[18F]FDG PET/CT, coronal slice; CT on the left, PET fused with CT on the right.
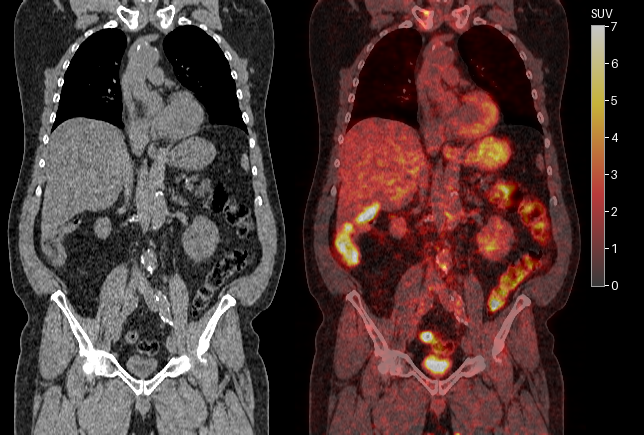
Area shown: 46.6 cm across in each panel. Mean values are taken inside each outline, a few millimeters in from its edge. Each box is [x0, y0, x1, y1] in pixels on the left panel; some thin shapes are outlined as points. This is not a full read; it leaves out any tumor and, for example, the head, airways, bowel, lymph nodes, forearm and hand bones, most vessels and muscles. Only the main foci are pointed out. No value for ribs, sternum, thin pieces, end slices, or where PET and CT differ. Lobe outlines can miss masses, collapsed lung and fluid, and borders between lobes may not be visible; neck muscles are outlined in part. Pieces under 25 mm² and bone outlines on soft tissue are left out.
The plane lies in the middle of the trunk.
On this slice:
Left adrenal gland: [172, 189, 187, 205]
Urinary bladder: [126, 354, 156, 378]; peak above SUV 7, the top of the scale
Left kidney: [182, 216, 219, 260]; SUVmean 2.6
Right kidney: [93, 217, 110, 239]; SUVmean 2.4
Liver: [41, 118, 130, 237]; SUVmean 2.3 away from the foci
Left lower lobe: [212, 97, 246, 132]; SUVmean 0.2
Right lower lobe: [52, 103, 122, 128]; SUVmean 0.4
Right middle lobe: [59, 75, 120, 113]; SUVmean 0.5
Left upper lobe: [163, 26, 235, 123]; SUVmean 0.4
Right upper lobe: [64, 28, 124, 83]; SUVmean 0.5
Pancreas: [190, 178, 211, 196]
Spleen: [241, 154, 248, 171]
Stomach: [161, 137, 216, 170]; SUVmean 3.7; within 1 cm of its outline or inside it: peak SUV 5.6 in this picture
Myocardium: outline 179,90 190,92 197,99 203,111 203,121 188,136 165,138 161,136 160,131 163,133 181,133 193,126 196,121 196,111 186,98 179,98 170,102 172,94; SUVmean 2.6
Left atrium: [148, 105, 166, 128]; SUVmean 2.1
Right atrium: [128, 105, 147, 136]; SUVmean 1.2
Left ventricle: [161, 99, 195, 132]; SUVmean 2.1
Aorta: [128, 47, 158, 110] and [149, 174, 166, 228] and [142, 251, 155, 267]; SUVmean 1.6
Left iliac artery: [156, 291, 172, 323]; SUVmean 2.3
Right iliac artery: outline 135,296 136,305 129,311 128,314 125,315 122,321 118,321 121,309 128,306
Left iliac vein: [138, 281, 158, 312] and [165, 336, 175, 353]; SUVmean 1.7
Right iliac vein: [123, 279, 139, 306] and [113, 322, 120, 340]; SUVmean 1.4
Inferior vena cava: [128, 129, 148, 155] and [123, 165, 132, 200] and [133, 268, 138, 276]; SUVmean 1.7
Portal and splenic vein: [185, 182, 193, 188]
Pulmonary artery: [146, 67, 162, 83]; SUVmean 1.6
Left gluteus medius: [222, 309, 241, 355]; SUVmean 1.2
Right gluteus medius: [38, 311, 59, 366]; SUVmean 1.1
Left gluteus minimus: [212, 319, 227, 359]; SUVmean 0.8
Right gluteus minimus: [60, 311, 73, 351]; SUVmean 1.2
Left iliopsoas: [170, 276, 218, 355] and [196, 367, 217, 402]; SUVmean 1.0
Right iliopsoas: [71, 264, 125, 350] and [68, 379, 83, 402]; SUVmean 1.1
Left hip bone: outline 182,354 189,358 189,368 177,376 165,376 148,395 145,395 143,391 144,381 152,379 159,373 173,356 177,358; SUVmean 1.2
Left ilium: outline 224,294 230,294 235,301 233,305 226,308 219,315 209,336 206,350 198,355 196,349 198,348 199,337 207,324 214,318; SUVmean 1.3
Right ilium, acetabulum and pubic bone: outline 57,289 62,292 66,306 91,341 91,346 94,349 100,349 112,354 118,366 122,367 135,381 141,382 141,391 138,395 117,374 115,376 96,374 87,356 80,355 79,343 71,329 70,322 62,307 57,305 57,302 50,297; SUVmean 1.2
Left clavicle: [157, 6, 173, 27]; SUVmean 1.7
Right clavicle: [117, 6, 137, 29]; SUVmean 1.7 away from the focus
Right femur: [82, 358, 93, 374]
Right ribs: [104, 21, 116, 27] and [85, 30, 91, 36] and [71, 45, 77, 51] and [63, 60, 68, 68] and [57, 79, 62, 85] and [53, 94, 58, 102] and [50, 112, 55, 121] and [43, 135, 47, 141] and [40, 159, 44, 166] and [36, 186, 40, 194]
Left ribs: [179, 17, 190, 23] and [200, 24, 206, 29] and [214, 34, 219, 42] and [225, 52, 230, 59] and [231, 71, 236, 78] and [236, 90, 241, 98] and [243, 112, 247, 123] and [250, 139, 253, 145] and [252, 165, 256, 173] and [255, 197, 260, 203]
On PET there is increased uptake at [191, 242, 199, 250], in or next to the left kidney (peak SUV 5.3 in this picture).
Focal uptake at the edge of the liver, at [60, 202, 83, 222]: peak above SUV 7, the top of the scale. Focal uptake at the edge of the pancreas, at [204, 186, 216, 198]: peak SUV 6.4 in this picture. There is a focus of increased uptake in the right clavicle (peak SUV 4.7 in this picture), at [129, 11, 132, 14]. There is a focus of increased uptake in the liver (peak SUV 4.2 in this picture), at [120, 167, 122, 170]. There is a focus of increased uptake over the pancreas (peak SUV 4.2 in this picture), at [200, 195, 203, 196].
There is also increased uptake at [194, 296, 208, 310], [125, 332, 140, 342], [215, 270, 227, 288], [202, 287, 211, 295] and [240, 223, 247, 228] (highest among them: peak above SUV 7, the top of the scale), outside the named organs. Uptake is also increased at [40, 223, 62, 263] (peak above SUV 7, the top of the scale).